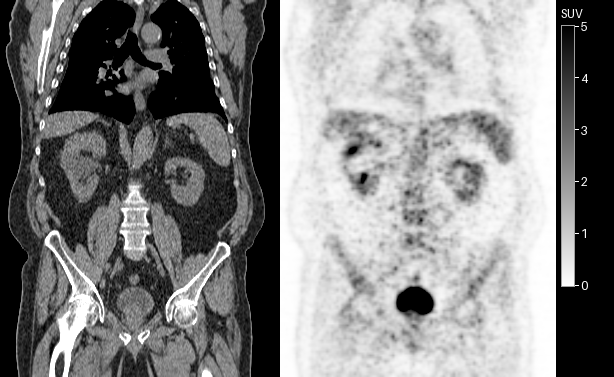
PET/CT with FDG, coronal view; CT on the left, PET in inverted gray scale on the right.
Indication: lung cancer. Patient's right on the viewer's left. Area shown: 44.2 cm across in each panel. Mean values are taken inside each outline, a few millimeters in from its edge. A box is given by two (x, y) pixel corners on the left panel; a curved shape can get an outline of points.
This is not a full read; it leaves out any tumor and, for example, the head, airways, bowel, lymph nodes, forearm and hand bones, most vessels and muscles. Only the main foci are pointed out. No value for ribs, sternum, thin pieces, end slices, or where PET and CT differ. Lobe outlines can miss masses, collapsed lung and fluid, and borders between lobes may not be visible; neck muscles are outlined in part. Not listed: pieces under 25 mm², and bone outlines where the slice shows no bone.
The plane lies in the back part of the trunk.
| Structure | Location | Uptake |
|---|---|---|
| left adrenal gland | (163, 135)-(168, 147) | - |
| right adrenal gland | (102, 120)-(105, 125) | - |
| urinary bladder | (116, 289)-(153, 314) | peak over SUV 5, where the scale ends |
| left kidney | (164, 158)-(204, 205) | SUVmean about 2.6 |
| right kidney | (60, 133)-(106, 202) | SUVmean about 2.1 |
| liver | (44, 111)-(97, 138) | SUVmean about 2.1 |
| left lower lobe | (148, 71)-(226, 121) | SUVmean about 0.6 |
| right lower lobe | (49, 60)-(134, 123) | SUVmean about 0.6 |
| left upper lobe | (151, 0)-(208, 78) | SUVmean about 0.5 |
| right upper lobe | (68, 0)-(134, 65) | SUVmean about 0.5 |
| spleen | (166, 113)-(229, 166) | SUVmean about 2.5 |
| aorta | (132, 124)-(152, 168) and (141, 24)-(160, 42) | SUVmean about 2.0 |
| right iliac artery | (99, 276)-(104, 286) and (104, 263)-(109, 271) | - |
| left iliac vein | outline (148, 244) (151, 244) (157, 253) (162, 266) (163, 275) (161, 275) (159, 270) (157, 269) (157, 264) (155, 263) (155, 259) | - |
| right iliac vein | (111, 257)-(119, 275) | - |
| pulmonary artery | (148, 51)-(171, 68) | SUVmean about 1.5 |
| left gluteus medius | (220, 259)-(232, 301) | SUVmean about 1.2 |
| right gluteus medius | (35, 249)-(54, 312) | SUVmean about 0.7 |
| left gluteus minimus | (204, 268)-(218, 307) | SUVmean about 0.8 |
| right gluteus minimus | (54, 259)-(68, 305) | SUVmean about 0.7 |
| left iliopsoas | outline (155, 204) (159, 204) (162, 211) (167, 216) (170, 216) (176, 225) (182, 261) (189, 255) (213, 248) (208, 262) (178, 288) (174, 288) (169, 270) (155, 245) (152, 220) (152, 210) and (195, 315)-(208, 346) | SUVmean about 1.0 |
| right iliopsoas | (65, 195)-(118, 280) | SUVmean about 0.8 |
| left ilium and acetabulum | outline (218, 242) (225, 242) (229, 246) (229, 254) (213, 268) (205, 279) (199, 289) (195, 305) (190, 305) (189, 303) (181, 305) (174, 312) (173, 310) (171, 311) (170, 320) (167, 320) (164, 316) (164, 311) (169, 296) (187, 283) (200, 268) (209, 262) | SUVmean about 1.8 |
| left pubic bone | (138, 330)-(148, 344) | - |
| right ilium and acetabulum | outline (53, 229) (58, 231) (65, 252) (92, 281) (104, 311) (102, 322) (97, 309) (89, 303) (70, 301) (72, 285) (68, 278) (68, 272) (62, 261) (45, 243) (46, 236) | SUVmean about 1.8 |
| right pubic bone | (119, 332)-(129, 344) | - |
| left femur | (174, 302)-(196, 325) and (201, 369)-(211, 376) | SUVmean about 1.0 |
| right femur | (49, 298)-(96, 376) | SUVmean about 1.1 |
| right scapula | outline (52, 0) (64, 1) (60, 4) (54, 17) (43, 71) (42, 89) (38, 91) (38, 58) (43, 30) (44, 28) (46, 30) (51, 23) | SUVmean about 1.2 |
| vertebrae (parts of four levels) | (133, 0)-(142, 5) and (124, 186)-(145, 202) and (121, 208)-(148, 226) and (120, 231)-(149, 248) | SUVmean about 2.5 |
| right ribs | (82, 8)-(90, 14) and (73, 24)-(76, 31) and (65, 39)-(69, 46) and (60, 53)-(64, 59) and (57, 64)-(62, 72) and (51, 79)-(57, 87) and (46, 98)-(50, 106) and (39, 120)-(43, 130) and (35, 146)-(38, 153) and (39, 176)-(43, 185) | - |
| left ribs | (189, 8)-(196, 14) and (200, 23)-(204, 29) and (205, 36)-(209, 42) and (207, 49)-(211, 55) and (209, 62)-(215, 68) and (214, 77)-(218, 85) and (219, 98)-(225, 108) and (228, 124)-(231, 132) and (232, 150)-(234, 157) | - |
Increased uptake in or close to the left kidney lies at (186, 163)-(189, 166); peak SUV 4.1 in this picture. On PET there is increased uptake at (66, 146)-(77, 155) and (79, 173)-(86, 183), in or next to the right kidney (brightest of these: peak over SUV 5, where the scale ends).